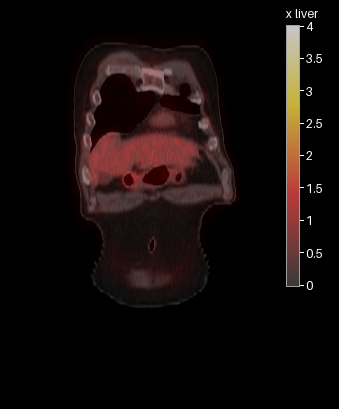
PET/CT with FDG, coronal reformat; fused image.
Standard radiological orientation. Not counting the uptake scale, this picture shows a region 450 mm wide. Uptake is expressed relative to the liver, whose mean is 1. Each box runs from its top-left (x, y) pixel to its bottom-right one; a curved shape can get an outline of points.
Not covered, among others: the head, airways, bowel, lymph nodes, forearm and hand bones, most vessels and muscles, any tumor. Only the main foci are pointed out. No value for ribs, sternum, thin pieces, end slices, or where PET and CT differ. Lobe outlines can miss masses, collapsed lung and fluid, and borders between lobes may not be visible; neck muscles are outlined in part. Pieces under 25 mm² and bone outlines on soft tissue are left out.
The plane lies in the front part of the trunk.
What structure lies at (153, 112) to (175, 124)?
Right ventricle.
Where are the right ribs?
At (93, 94) to (96, 102) and (87, 116) to (94, 124) and (84, 137) to (90, 146).
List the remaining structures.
Right middle lobe: (91, 97) to (153, 143); mean uptake 0.1 times the liver's
Liver: (89, 131) to (197, 183); mean uptake on this slice 0.9 times the whole liver's mean
Left upper lobe: (161, 97) to (197, 111)
Stomach: (124, 165) to (185, 186) and (190, 162) to (194, 164); mean uptake 0.6 times the liver's
Gallbladder: (97, 172) to (112, 183); mean uptake 0.6 times the liver's
Sternum: (140, 69) to (164, 93)
Right upper lobe: (101, 75) to (150, 99); mean uptake 0.1 times the liver's